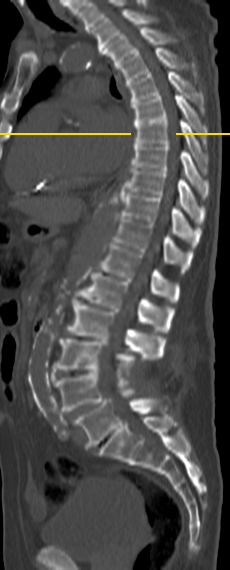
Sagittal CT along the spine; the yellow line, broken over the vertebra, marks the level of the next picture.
The line runs through the body of T7.
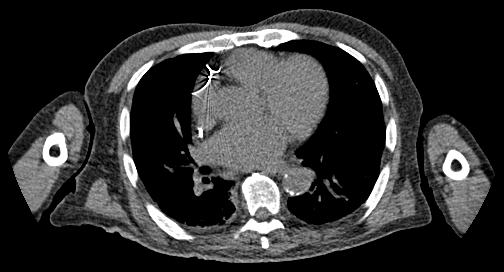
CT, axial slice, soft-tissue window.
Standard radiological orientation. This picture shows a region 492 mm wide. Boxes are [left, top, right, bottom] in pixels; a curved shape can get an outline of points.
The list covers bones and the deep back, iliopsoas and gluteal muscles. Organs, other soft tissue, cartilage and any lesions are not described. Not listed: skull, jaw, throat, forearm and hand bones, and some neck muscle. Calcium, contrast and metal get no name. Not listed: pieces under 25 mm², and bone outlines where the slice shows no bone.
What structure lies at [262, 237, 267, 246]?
Part of T6.
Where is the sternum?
At [231, 30, 264, 45].
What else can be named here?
Left deep back muscles: [270, 232, 307, 248]
Right humerus: [43, 133, 66, 166]
T7 vertebra: [243, 173, 278, 214] and [233, 220, 282, 237]
Right deep back muscles: [223, 232, 258, 248]
Left humerus: [443, 150, 468, 179]
Right ribs: [179, 44, 195, 52] and [128, 63, 152, 89] and [120, 110, 129, 140] and [125, 155, 136, 186] and outline 148,206 158,210 163,217 193,237 192,239 177,239 166,232 153,219
Left ribs: [339, 44, 364, 62] and [376, 76, 387, 103] and [387, 121, 395, 151] and outline 387,167 387,179 383,191 369,214 360,220 367,212 365,204 380,173